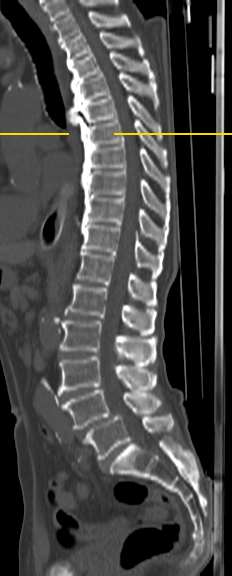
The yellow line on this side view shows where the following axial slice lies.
The slice is at T7.
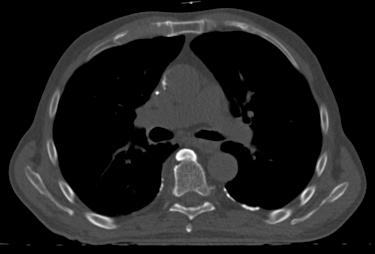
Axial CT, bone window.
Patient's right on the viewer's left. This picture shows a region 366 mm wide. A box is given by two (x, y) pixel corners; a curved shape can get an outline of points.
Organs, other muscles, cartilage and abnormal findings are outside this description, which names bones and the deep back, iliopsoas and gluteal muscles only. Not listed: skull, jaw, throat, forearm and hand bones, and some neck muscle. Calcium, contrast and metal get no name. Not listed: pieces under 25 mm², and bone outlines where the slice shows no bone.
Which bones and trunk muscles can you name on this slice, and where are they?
On this slice:
- Part of T6: (187, 223)-(190, 232)
- T7 vertebra: (173, 148)-(209, 196) and (170, 202)-(213, 218)
- Sternum: (168, 19)-(204, 35)
- Left scapula: outline (343, 182) (347, 183) (347, 187) (338, 198) (322, 204) (307, 218) (295, 223) (291, 222) (315, 209) (337, 185)
- Right scapula: outline (27, 167) (39, 175) (48, 192) (57, 202) (70, 209) (71, 213) (60, 208) (30, 182) (26, 175)
- Left deep back muscles: (196, 214)-(238, 232)
- Right deep back muscles: (145, 214)-(184, 230)
- Right ribs: (87, 37)-(118, 59) and (50, 89)-(58, 118) and (47, 140)-(56, 165) and (59, 182)-(73, 202) and (87, 214)-(116, 228)
- Left ribs: (244, 25)-(298, 68) and (321, 106)-(327, 133) and (316, 154)-(326, 176) and (301, 186)-(313, 205) and (265, 209)-(290, 224)